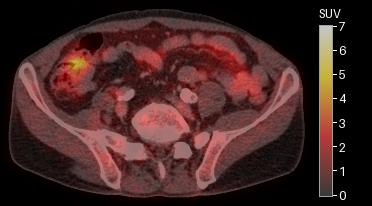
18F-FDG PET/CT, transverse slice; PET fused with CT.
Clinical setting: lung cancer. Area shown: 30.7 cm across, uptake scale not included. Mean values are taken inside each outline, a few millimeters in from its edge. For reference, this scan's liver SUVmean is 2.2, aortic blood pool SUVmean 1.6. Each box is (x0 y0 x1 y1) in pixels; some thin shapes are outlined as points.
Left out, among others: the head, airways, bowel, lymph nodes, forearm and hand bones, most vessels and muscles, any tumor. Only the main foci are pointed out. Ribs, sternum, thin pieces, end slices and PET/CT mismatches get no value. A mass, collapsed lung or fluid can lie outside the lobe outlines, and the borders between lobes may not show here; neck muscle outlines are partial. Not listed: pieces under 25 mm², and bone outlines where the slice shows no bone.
Pelvic level.
Left iliac artery: (181 89 197 102). Right iliac artery at (116 86 132 99). Left iliac vein at (169 95 192 118). Right iliac vein at (115 102 126 116). The left paraspinal muscles are at (167 163 192 191), mean SUV 0.7. Right paraspinal muscles (122 162 157 191): mean SUV 0.7. Right gluteus maximus at (67 163 98 182). Left gluteus medius outline 293,95 297,97 294,113 281,133 228,170 219,170 219,159 225,149 241,135 268,120: mean SUV 0.8. The right gluteus medius is at outline 19,92 26,95 48,122 86,146 97,165 89,167 41,141 22,118, mean SUV 0.9. Left psoas muscle, (198 83 223 113), mean SUV 0.8. Left iliacus muscle outline 272,95 268,107 251,121 229,128 215,127 216,120 224,115 241,109 260,108: mean SUV 0.8. Right iliopsoas muscle (48 92 114 127): mean SUV 1.0. Left iliac bone outline 288,67 293,68 298,76 296,92 275,112 226,143 213,167 215,181 200,187 196,173 213,134 247,127 264,114 276,100 283,71: mean SUV 1.3. The right iliac bone is at outline 24,62 32,65 44,103 57,117 73,127 99,131 102,144 118,168 118,187 114,189 103,181 90,148 34,103 19,77, mean SUV 1.4. Sacrum (100 130 141 156) and (194 133 208 147) and (176 144 188 152): mean SUV 1.4. The vertebra is at (131 104 188 141) and (174 150 187 158) and (131 153 144 158), mean SUV 1.7.
Further areas of uptake in the abdomen or pelvis: (71 60 83 67); SUV up to 4.7 here.